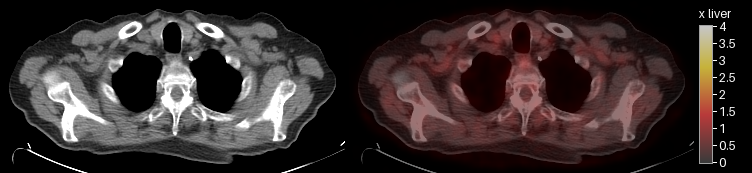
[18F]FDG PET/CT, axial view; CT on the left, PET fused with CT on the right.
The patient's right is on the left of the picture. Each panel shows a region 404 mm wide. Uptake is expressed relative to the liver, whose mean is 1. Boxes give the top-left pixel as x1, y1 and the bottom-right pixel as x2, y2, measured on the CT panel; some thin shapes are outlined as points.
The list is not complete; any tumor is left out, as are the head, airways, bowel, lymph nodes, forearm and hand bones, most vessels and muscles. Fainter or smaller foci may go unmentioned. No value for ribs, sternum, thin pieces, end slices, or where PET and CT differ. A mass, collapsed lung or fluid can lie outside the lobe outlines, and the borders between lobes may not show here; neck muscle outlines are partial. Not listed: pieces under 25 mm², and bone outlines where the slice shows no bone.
Lower neck and top of the chest.
Left upper lobe x1=192 y1=50 x2=241 y2=111: mean uptake 0.2 times the liver's. The right upper lobe is at x1=113 y1=53 x2=160 y2=109, mean uptake 0.2 times the liver's. The left thyroid lobe is at x1=180 y1=22 x2=192 y2=42. Right thyroid lobe at x1=151 y1=22 x2=165 y2=43. Left deep back muscles x1=180 y1=110 x2=200 y2=131: mean uptake 0.5 times the liver's. Right deep back muscles, x1=151 y1=110 x2=171 y2=131, mean uptake 0.5 times the liver's. The left clavicle is at x1=199 y1=24 x2=224 y2=39. Right clavicle at x1=117 y1=22 x2=140 y2=39. Right humerus: x1=43 y1=74 x2=65 y2=89. Left scapula, outline 283,79 289,79 295,84 294,92 283,103 284,138 274,139 275,129 270,119 259,119 242,126 245,119 254,118 261,112 278,82, mean uptake 0.4 times the liver's. Right scapula, outline 65,82 75,95 87,103 88,110 100,119 77,115 72,121 74,140 65,139 62,135 60,120 65,110 64,105 48,95 48,90, mean uptake 0.4 times the liver's. The vertebrae (parts of three levels) are at x1=161 y1=62 x2=190 y2=81 and x1=162 y1=82 x2=191 y2=134 and x1=192 y1=108 x2=205 y2=120 and x1=149 y1=109 x2=161 y2=120, mean uptake 0.6 times the liver's. Right ribs at x1=110 y1=60 x2=122 y2=71 and x1=104 y1=85 x2=116 y2=101. Left ribs: x1=226 y1=57 x2=238 y2=68 and x1=240 y1=79 x2=249 y2=99 and x1=198 y1=103 x2=229 y2=119.